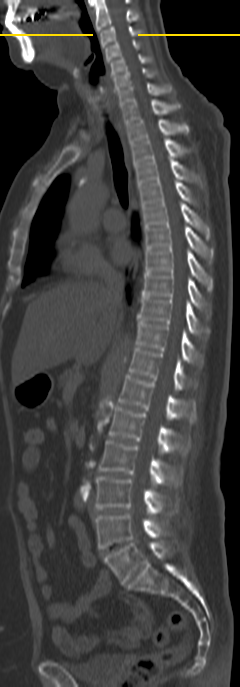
The yellow line on this side view shows where the following axial slice lies.
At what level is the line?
The line crosses the C3 vertebral body.
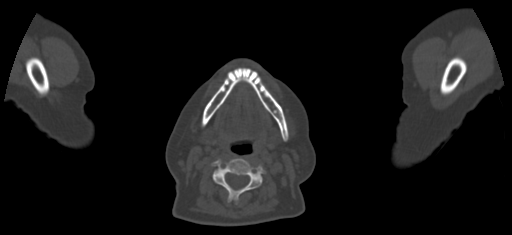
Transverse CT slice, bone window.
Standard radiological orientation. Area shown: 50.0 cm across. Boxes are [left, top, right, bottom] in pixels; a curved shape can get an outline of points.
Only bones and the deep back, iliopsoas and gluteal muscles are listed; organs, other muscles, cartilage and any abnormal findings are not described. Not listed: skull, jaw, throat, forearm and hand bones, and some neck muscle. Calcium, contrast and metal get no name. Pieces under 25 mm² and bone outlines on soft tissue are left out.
Anatomy:
C3 vertebra: [212, 159, 265, 202]
Left humerus: [440, 56, 466, 95]
Right humerus: [25, 57, 49, 95]